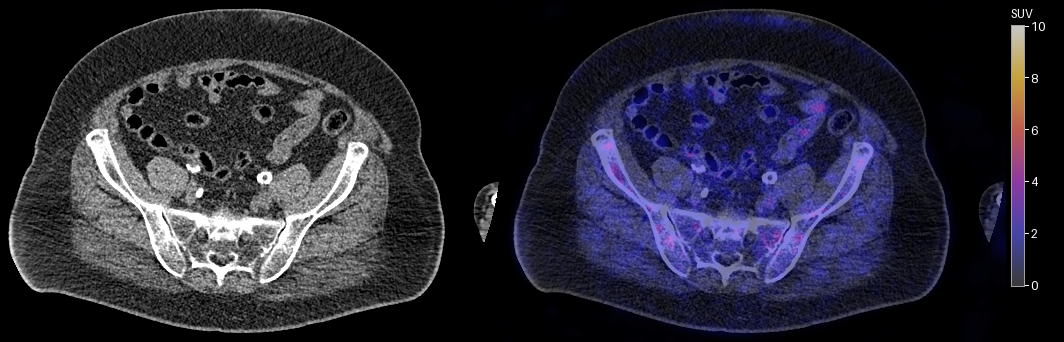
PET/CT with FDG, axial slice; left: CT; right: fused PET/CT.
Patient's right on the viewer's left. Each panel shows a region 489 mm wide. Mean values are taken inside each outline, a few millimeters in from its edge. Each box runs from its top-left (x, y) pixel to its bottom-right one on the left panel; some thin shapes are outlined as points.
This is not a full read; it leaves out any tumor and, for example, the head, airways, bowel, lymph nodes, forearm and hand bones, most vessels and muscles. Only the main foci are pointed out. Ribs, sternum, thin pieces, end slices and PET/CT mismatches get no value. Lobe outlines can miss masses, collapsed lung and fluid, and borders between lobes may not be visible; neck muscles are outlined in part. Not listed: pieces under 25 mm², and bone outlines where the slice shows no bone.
Pelvic level.
Left iliac artery: (258, 171) to (271, 182). Right iliac artery: (187, 163) to (199, 171). Left iliac vein: (258, 191) to (272, 207). Right iliac vein at (186, 181) to (196, 200). Left deep back muscles, (226, 275) to (252, 293), SUVmean 1.0. The right deep back muscles are at (187, 269) to (214, 290), SUVmean 0.9. The left gluteus maximus is at (273, 251) to (374, 297), SUVmean 1.1. Right gluteus maximus, (70, 223) to (168, 288), SUVmean 1.2. The left gluteus medius is at (300, 169) to (385, 257), SUVmean 1.3. The right gluteus medius is at (70, 168) to (148, 247), SUVmean 1.4. The left gluteus minimus is at outline (360, 183) (362, 191) (359, 197) (342, 210) (330, 213). The right gluteus minimus is at outline (87, 154) (97, 170) (122, 195) (122, 200) (93, 182) (87, 171), SUVmean 1.4. Left iliopsoas, (270, 146) to (346, 213), SUVmean 1.2. Right iliopsoas (113, 146) to (186, 202): SUVmean 1.1. The left ilium is at outline (352, 141) (361, 142) (367, 148) (352, 188) (338, 204) (312, 221) (285, 270) (272, 280) (262, 282) (263, 265) (278, 242) (284, 229) (283, 222) (288, 216) (316, 206) (329, 192) (346, 166) (348, 145), SUVmean 2.1. Right ilium, outline (101, 128) (106, 130) (115, 159) (132, 189) (144, 200) (164, 209) (162, 217) (182, 255) (181, 275) (171, 273) (162, 265) (140, 210) (101, 172) (87, 142) (87, 135), SUVmean 2.2. Sacrum (164, 209) to (282, 286): SUVmean 1.9.